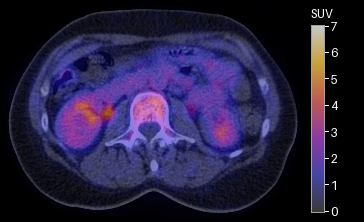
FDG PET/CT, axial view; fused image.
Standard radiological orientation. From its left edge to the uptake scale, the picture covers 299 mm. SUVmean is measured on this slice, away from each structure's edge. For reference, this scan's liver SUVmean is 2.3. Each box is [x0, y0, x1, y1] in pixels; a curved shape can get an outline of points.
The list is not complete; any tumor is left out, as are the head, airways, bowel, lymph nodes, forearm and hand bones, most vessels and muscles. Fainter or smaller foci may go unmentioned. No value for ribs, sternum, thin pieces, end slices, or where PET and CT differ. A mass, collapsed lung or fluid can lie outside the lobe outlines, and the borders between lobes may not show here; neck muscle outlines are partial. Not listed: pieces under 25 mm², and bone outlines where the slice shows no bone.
Abdominal level.
Left kidney [200, 106, 237, 145]: SUVmean about 2.5, similar to the liver. The right kidney is at [55, 93, 102, 147], SUVmean about 2.8, above the liver. The aorta is at [149, 73, 167, 89], SUVmean about 1.8, below the liver. The inferior vena cava is at [126, 79, 143, 92]. The left deep back muscles are at [160, 145, 216, 184], SUVmean about 0.7. Right deep back muscles [83, 148, 145, 186]: SUVmean about 0.7. Left psoas, [171, 100, 196, 133], SUVmean about 0.9. Right psoas, [108, 102, 125, 135], SUVmean about 1.3. Vertebrae (parts of two levels) outline 141,93 162,96 167,102 168,125 175,133 193,141 183,138 168,142 158,136 151,144 149,142 161,130 160,123 151,119 137,125 137,132 145,139 137,136 130,149 123,142 106,144 129,129 131,105 135,96 and [151, 160, 156, 169]: SUVmean about 3.0. The right rib is at [41, 113, 46, 129]. Left ribs: [260, 79, 267, 90] and [263, 119, 268, 135] and [231, 150, 242, 156].
Increased uptake in or close to the right kidney lies at [77, 104, 95, 121] and [103, 108, 111, 117]; highest among them: peak SUV 4.9 in this picture.